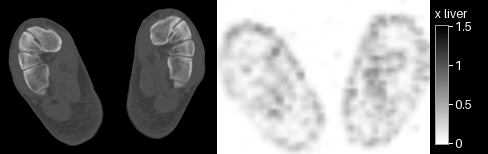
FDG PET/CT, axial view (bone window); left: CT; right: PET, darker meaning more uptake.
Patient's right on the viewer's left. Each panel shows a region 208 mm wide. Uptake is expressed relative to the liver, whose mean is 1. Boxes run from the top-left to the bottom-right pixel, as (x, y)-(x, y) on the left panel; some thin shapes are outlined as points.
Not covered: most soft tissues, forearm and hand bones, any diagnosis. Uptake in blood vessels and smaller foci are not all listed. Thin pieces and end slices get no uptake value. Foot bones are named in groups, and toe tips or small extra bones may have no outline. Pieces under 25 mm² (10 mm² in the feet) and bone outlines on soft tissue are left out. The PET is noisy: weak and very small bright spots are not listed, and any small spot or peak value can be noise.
The slice passes through the ankles or feet.
The left tarsal bones are at (150, 14)-(194, 88), mean uptake 0.2 times the liver's. The right tarsal bones are at (18, 25)-(61, 95), mean uptake 0.1 times the liver's.